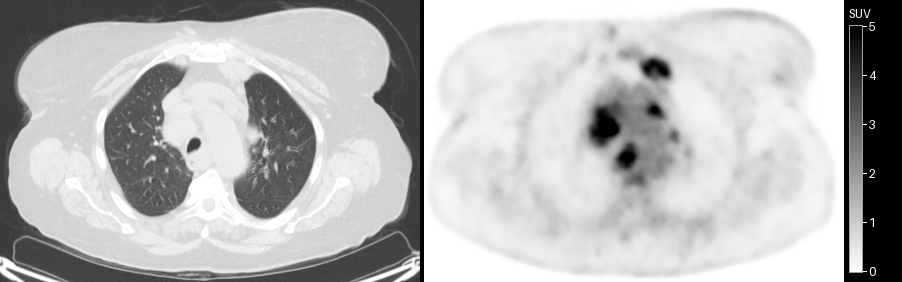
18F-FDG PET/CT, axial slice (lung window); left: CT; right: PET, darker meaning more uptake.
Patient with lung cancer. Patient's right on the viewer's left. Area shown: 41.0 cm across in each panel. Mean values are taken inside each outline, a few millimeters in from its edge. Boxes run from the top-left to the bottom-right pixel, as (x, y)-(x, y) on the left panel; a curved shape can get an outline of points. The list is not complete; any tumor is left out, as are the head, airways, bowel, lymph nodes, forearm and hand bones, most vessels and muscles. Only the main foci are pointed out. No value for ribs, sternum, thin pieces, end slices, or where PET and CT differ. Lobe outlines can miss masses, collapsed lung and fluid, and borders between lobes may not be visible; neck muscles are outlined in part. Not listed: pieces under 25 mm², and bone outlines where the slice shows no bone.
The slice passes through the chest.
The left lower lobe is at (237, 198)-(290, 219). Right lower lobe: (134, 209)-(167, 215). The left upper lobe is at (234, 72)-(315, 200), SUVmean about 0.5. Right upper lobe, (104, 63)-(192, 212), SUVmean about 0.5. The aorta is at (204, 104)-(244, 177), SUVmean about 2.3. The left deep back muscles are at (210, 219)-(238, 238), SUVmean about 1.0. The right deep back muscles are at (170, 218)-(201, 237), SUVmean about 1.1. Left scapula at (307, 177)-(348, 215) and (286, 217)-(303, 232). Right scapula at outline (70, 178) (78, 179) (81, 188) (98, 208) (104, 212) (110, 213) (120, 222) (127, 224) (132, 229) (132, 231) (124, 232) (120, 223) (112, 215) (99, 211) (90, 203) (87, 197) (79, 189) (70, 187) (66, 182) (67, 179). The sternum is at (191, 43)-(225, 62). Vertebrae (parts of two levels), (193, 170)-(223, 192) and outline (200, 193) (218, 196) (220, 205) (237, 223) (231, 224) (220, 216) (205, 218) (192, 215) (179, 220) (182, 212) (197, 203) and (202, 227)-(207, 236), SUVmean about 2.3. Right ribs: (133, 57)-(162, 82) and (96, 110)-(105, 133) and (97, 149)-(105, 169) and (187, 191)-(196, 205) and (112, 194)-(136, 218). Left ribs at (258, 64)-(290, 92) and (313, 118)-(322, 142) and (310, 158)-(320, 182) and outline (225, 194) (228, 202) (246, 221) (264, 223) (293, 210) (294, 212) (282, 224) (271, 229) (248, 226) (238, 221) (225, 207) (222, 201).
Focal uptake in the chest, right of the midline, next to the right upper lobe, at (168, 108)-(194, 142): peak over SUV 5, where the scale ends. Focal uptake in the chest, near the midline, next to the aorta, at (194, 146)-(210, 167): peak over SUV 5, where the scale ends. There is a focus of increased uptake in the chest, left of the midline, next to the aorta (peak over SUV 5, where the scale ends), at (225, 105)-(236, 114). There is a focus of increased uptake in the chest, left of the midline, next to the sternum (peak over SUV 5, where the scale ends), at (220, 60)-(243, 75).